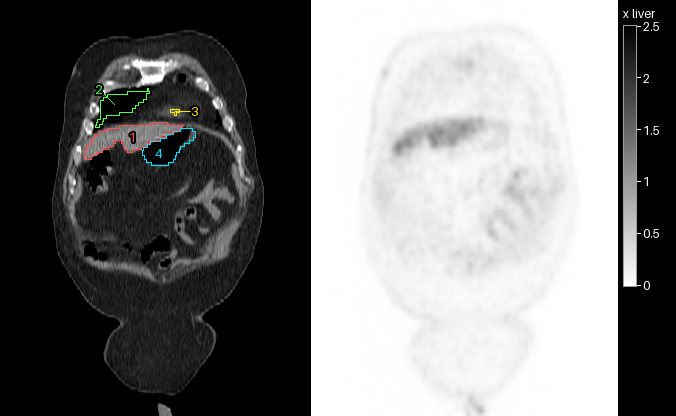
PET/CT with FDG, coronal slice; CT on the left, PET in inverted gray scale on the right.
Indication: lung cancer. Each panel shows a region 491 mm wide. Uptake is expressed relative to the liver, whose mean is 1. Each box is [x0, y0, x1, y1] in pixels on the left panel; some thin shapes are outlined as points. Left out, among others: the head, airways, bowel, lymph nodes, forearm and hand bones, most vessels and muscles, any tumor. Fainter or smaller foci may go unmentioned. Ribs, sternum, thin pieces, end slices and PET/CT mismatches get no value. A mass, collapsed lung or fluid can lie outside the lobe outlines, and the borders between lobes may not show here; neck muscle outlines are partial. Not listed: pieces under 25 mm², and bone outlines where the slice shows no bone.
The plane lies in the front part of the trunk.
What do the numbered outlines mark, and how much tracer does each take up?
1: liver, here 0.8 times the whole liver's mean
2: middle lobe of the right lung, about 0.1 x liver
3: right ventricle
4: stomach with its contents, about 0.2 x liver
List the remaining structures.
Upper lobe of the left lung: [217, 113, 220, 121]
Upper lobe of the right lung: [114, 91, 126, 93]
Sternum: [139, 59, 164, 83]
Right ribs: [90, 103, 97, 112] and [84, 122, 86, 130]
Left rib: [215, 97, 222, 108]